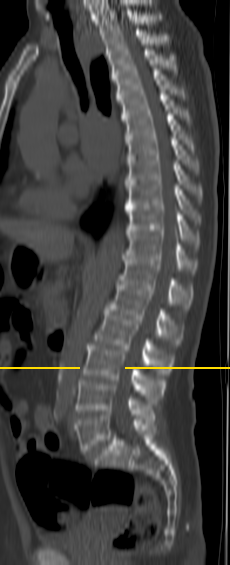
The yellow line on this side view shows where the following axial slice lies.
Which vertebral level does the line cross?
Level: L3.
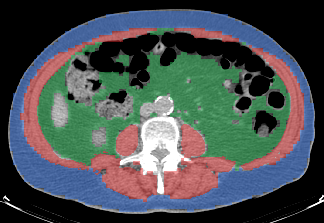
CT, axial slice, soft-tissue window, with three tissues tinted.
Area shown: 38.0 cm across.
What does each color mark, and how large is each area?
Blue: subcutaneous fat, 183 cm²
Green: visceral fat, 185 cm²
Red: skeletal muscle, 137 cm²